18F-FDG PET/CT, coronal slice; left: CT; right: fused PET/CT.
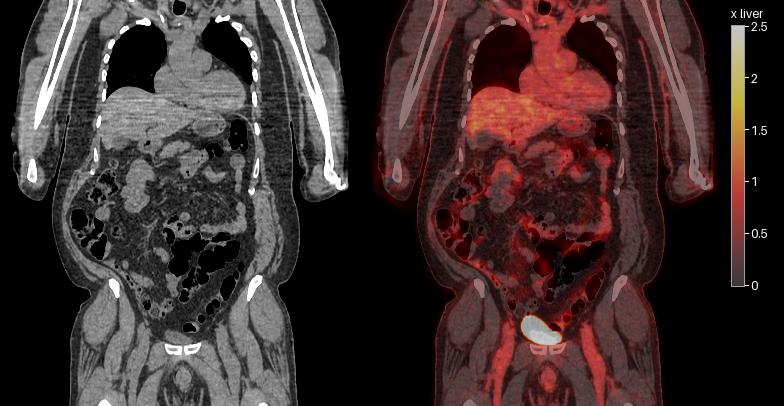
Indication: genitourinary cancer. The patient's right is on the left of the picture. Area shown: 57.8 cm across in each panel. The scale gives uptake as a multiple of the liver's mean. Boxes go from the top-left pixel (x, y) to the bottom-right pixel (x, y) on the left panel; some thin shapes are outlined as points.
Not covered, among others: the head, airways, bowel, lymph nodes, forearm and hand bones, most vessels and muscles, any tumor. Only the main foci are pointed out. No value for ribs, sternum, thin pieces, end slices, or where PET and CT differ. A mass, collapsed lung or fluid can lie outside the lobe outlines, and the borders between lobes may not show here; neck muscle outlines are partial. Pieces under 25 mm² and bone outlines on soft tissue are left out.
The plane lies in the middle of the trunk.
| Structure | Location | Uptake |
|---|---|---|
| urinary bladder | (165, 330) to (191, 343) | peak above 2.5 times the liver's mean, the top of the scale |
| gallbladder | (112, 138) to (126, 151) | mean uptake 0.3 times the liver's |
| liver | (99, 88) to (208, 150) | mean uptake on this slice 0.9 times the whole liver's mean |
| right middle lobe | (107, 64) to (160, 94) | mean uptake 0.3 times the liver's |
| left upper lobe | (202, 23) to (251, 84) | mean uptake 0.2 times the liver's |
| right upper lobe | (109, 28) to (165, 66) | mean uptake 0.2 times the liver's |
| pancreas | (160, 142) to (188, 157) | mean uptake 0.5 times the liver's |
| stomach | (192, 114) to (224, 137) and (140, 141) to (162, 151) | mean uptake 0.6 times the liver's |
| myocardium | outline (215, 69) (231, 70) (241, 82) (245, 91) (245, 99) (239, 109) (233, 112) (221, 112) (220, 110) (203, 106) (198, 99) (195, 86) (200, 83) (205, 73) | mean uptake 0.7 times the liver's |
| right atrium | (154, 66) to (182, 100) | mean uptake 0.8 times the liver's |
| left ventricle | (207, 75) to (239, 106) | mean uptake 0.8 times the liver's |
| right ventricle | (175, 86) to (202, 107) | mean uptake 0.8 times the liver's |
| aorta | (169, 35) to (197, 84) | mean uptake 0.9 times the liver's |
| left external iliac or femoral artery | outline (220, 324) (224, 325) (226, 328) (229, 345) (233, 352) (233, 357) (230, 354) (230, 349) (222, 333) | - |
| right external iliac or femoral artery | (136, 322) to (144, 343) | - |
| right femoral artery | (133, 346) to (137, 354) | - |
| left external iliac or femoral vein | (216, 331) to (228, 355) | mean uptake 0.8 times the liver's |
| right external iliac or femoral vein | (138, 330) to (148, 357) | mean uptake 0.8 times the liver's |
| main pulmonary artery | (192, 50) to (210, 71) | mean uptake 0.8 times the liver's |
| left gluteus medius | (261, 295) to (278, 323) | mean uptake 0.2 times the liver's |
| right gluteus medius | (84, 305) to (99, 330) | mean uptake 0.2 times the liver's |
| left gluteus minimus | (253, 289) to (262, 304) | - |
| left iliopsoas | (230, 284) to (249, 354) | mean uptake 0.2 times the liver's |
| right iliopsoas | (120, 298) to (134, 348) | mean uptake 0.2 times the liver's |
| left ilium | (248, 276) to (261, 299) | mean uptake 0.3 times the liver's |
| left pubic bone near the pubic tubercle | (184, 343) to (200, 355) | mean uptake 0.5 times the liver's |
| right pubic bone near the pubic tubercle | (165, 344) to (180, 354) | mean uptake 0.5 times the liver's |
| right ilium | (109, 278) to (118, 297) | mean uptake 0.3 times the liver's |
| left femur | (257, 402) to (267, 405) | - |
| right femur | (98, 399) to (110, 405) | - |
| left humerus | outline (275, 0) (293, 0) (304, 44) (327, 114) (333, 170) (337, 179) (335, 182) (328, 182) (324, 176) (326, 142) (323, 130) (311, 102) (293, 45) (287, 34) (281, 10) | mean uptake 0.3 times the liver's |
| right humerus | outline (69, 0) (81, 0) (73, 34) (43, 116) (37, 128) (34, 129) (38, 97) (50, 65) (59, 32) (68, 11) and (27, 158) to (36, 182) | mean uptake 0.2 times the liver's |
| right ribs | (136, 19) to (150, 25) and (120, 26) to (128, 33) and (109, 40) to (114, 47) and (104, 54) to (108, 62) and (103, 70) to (106, 80) and (103, 89) to (105, 100) and (97, 116) to (101, 127) and (94, 150) to (97, 160) | - |
| left ribs | (215, 16) to (229, 22) and (232, 23) to (241, 31) and (240, 38) to (251, 46) and (251, 51) to (256, 61) and (252, 69) to (256, 81) and (252, 92) to (256, 106) and (254, 123) to (258, 135) and (253, 160) to (258, 176) and (249, 189) to (253, 194) | - |
On PET there is increased uptake at (157, 315) to (196, 343), in or next to the urinary bladder (peak above 2.5 times the liver's mean, the top of the scale). The bladder's area of uptake on PET is larger than its outline on the CT.